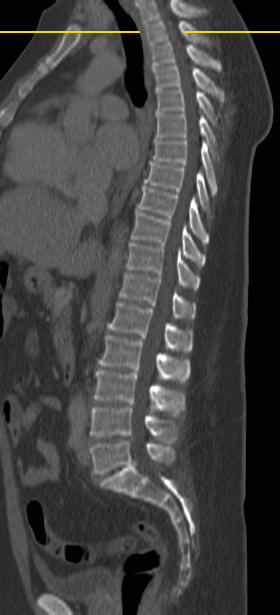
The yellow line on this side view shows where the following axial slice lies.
Level: T2.
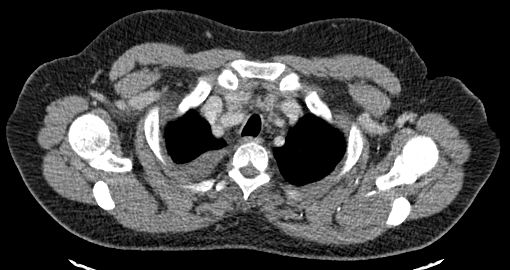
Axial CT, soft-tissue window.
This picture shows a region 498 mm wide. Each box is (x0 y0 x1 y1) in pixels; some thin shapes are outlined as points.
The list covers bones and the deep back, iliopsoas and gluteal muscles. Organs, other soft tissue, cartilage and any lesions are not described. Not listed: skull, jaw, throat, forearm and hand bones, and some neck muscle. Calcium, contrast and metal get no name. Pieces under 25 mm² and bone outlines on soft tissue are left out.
T2 vertebra at (229 143 269 198). The part of T3 is at (216 181 225 189). The left 1st rib is at (306 93 331 121). Left 2nd rib at (343 128 360 172). Right 1st rib at (177 84 208 113). Right 2nd rib: (146 111 162 160). The right 3rd rib is at (197 182 212 189). The sternum is at (229 60 285 79). Left clavicle: (280 73 302 90). The right clavicle is at (216 69 237 88). Left humerus at (399 136 438 177). The right humerus is at (69 114 110 161). The left scapula is at (376 156 416 224). The right scapula is at (88 148 131 174) and (92 181 114 209). The left deep back muscles are at (252 185 283 212). Right deep back muscles at (209 182 242 209).